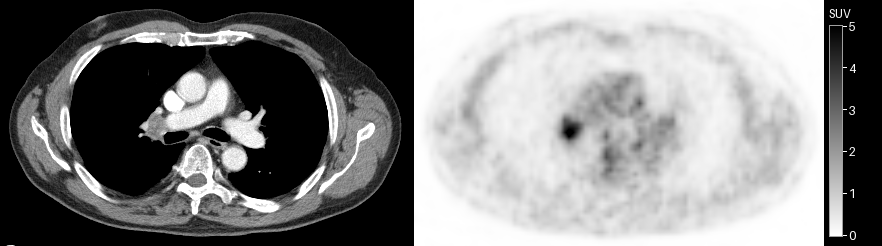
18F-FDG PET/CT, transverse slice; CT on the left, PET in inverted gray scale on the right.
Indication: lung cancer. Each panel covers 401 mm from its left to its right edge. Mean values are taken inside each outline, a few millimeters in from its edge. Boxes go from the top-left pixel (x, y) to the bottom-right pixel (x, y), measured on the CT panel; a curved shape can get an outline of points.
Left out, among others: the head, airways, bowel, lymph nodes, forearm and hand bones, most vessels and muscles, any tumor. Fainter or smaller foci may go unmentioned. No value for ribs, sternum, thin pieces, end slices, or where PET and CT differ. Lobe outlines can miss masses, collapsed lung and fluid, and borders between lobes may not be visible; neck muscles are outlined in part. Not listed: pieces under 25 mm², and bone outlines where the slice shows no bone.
The slice passes through the chest.
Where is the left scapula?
Outline (369, 123) (373, 125) (373, 131) (359, 143) (353, 161) (321, 190) (325, 181) (348, 164) (355, 152) (358, 131).
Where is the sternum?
At (184, 32) to (222, 44).
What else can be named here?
Right deep back muscles: (157, 194) to (189, 216); SUVmean 0.8
Right lower lobe: (87, 144) to (183, 195); SUVmean 0.6
Left ribs: (321, 79) to (337, 143) and (294, 167) to (323, 198) and (242, 194) to (276, 210)
Left upper lobe: (211, 42) to (327, 158); SUVmean 0.4
Vertebrae (parts of two levels): (177, 145) to (230, 203) and (191, 199) to (200, 213); SUVmean 2.2
Left deep back muscles: (202, 197) to (238, 218); SUVmean 0.9
Right scapula: outline (32, 118) (44, 129) (49, 147) (68, 166) (67, 168) (52, 157) (45, 142) (35, 133) (32, 127)
Aorta: (179, 71) to (206, 101) and (222, 147) to (246, 170); SUVmean 1.7
Right upper lobe: (70, 44) to (201, 166); SUVmean 0.4
Left lower lobe: (228, 148) to (318, 198); SUVmean 0.5
Pulmonary artery: (164, 79) to (229, 127) and (224, 116) to (263, 146); SUVmean 1.8
Right ribs: (122, 33) to (149, 43) and (70, 47) to (99, 83) and (60, 107) to (70, 147) and outline (76, 164) (83, 167) (95, 179) (101, 193) (109, 200) (97, 195) (82, 180) (77, 172)
There is a focus of increased uptake in the chest, right of the midline, next to the right upper lobe (peak above SUV 5, the top of the scale), at (149, 123) to (163, 138).